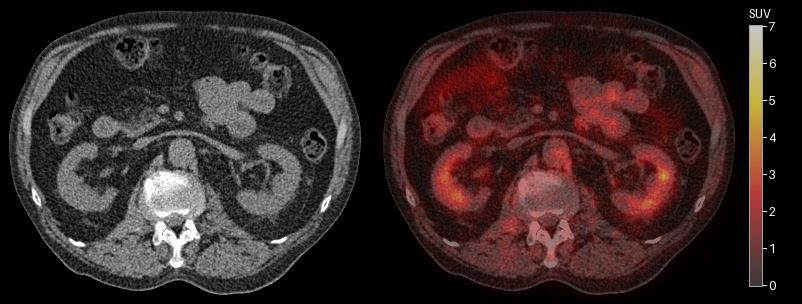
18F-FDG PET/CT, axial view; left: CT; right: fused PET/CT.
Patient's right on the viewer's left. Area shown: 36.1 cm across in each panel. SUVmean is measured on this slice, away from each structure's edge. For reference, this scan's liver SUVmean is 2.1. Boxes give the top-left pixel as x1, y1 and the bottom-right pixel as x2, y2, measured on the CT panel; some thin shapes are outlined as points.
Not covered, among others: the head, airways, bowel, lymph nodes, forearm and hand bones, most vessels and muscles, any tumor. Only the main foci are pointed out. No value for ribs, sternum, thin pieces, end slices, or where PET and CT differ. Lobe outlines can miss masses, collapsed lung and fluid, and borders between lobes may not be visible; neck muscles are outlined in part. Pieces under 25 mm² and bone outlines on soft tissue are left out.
The slice passes through the abdomen.
On this slice:
Left kidney: x1=237 y1=143 x2=300 y2=215; SUVmean about 2.2, similar to the liver
Right kidney: x1=57 y1=142 x2=116 y2=210; SUVmean about 2.1, similar to the liver
Pancreas: x1=123 y1=106 x2=163 y2=136; SUVmean about 0.8, well below the liver
Aorta: x1=167 y1=139 x2=194 y2=165; SUVmean about 1.7, below the liver
Inferior vena cava: x1=134 y1=137 x2=149 y2=148
Left deep back muscles: x1=187 y1=234 x2=263 y2=275; SUVmean about 0.8
Right deep back muscles: x1=90 y1=237 x2=166 y2=275; SUVmean about 0.9
Left psoas: x1=209 y1=192 x2=222 y2=221
Right psoas: x1=127 y1=194 x2=143 y2=225; SUVmean about 1.2
Vertebrae (parts of two levels): x1=144 y1=184 x2=150 y2=191 and x1=155 y1=208 x2=188 y2=216 and x1=186 y1=220 x2=199 y2=238 and x1=152 y1=222 x2=165 y2=244 and x1=163 y1=229 x2=193 y2=265
Right ribs: x1=32 y1=186 x2=40 y2=204 and x1=69 y1=239 x2=83 y2=245
Left ribs: x1=321 y1=196 x2=331 y2=210 and x1=272 y1=237 x2=286 y2=242